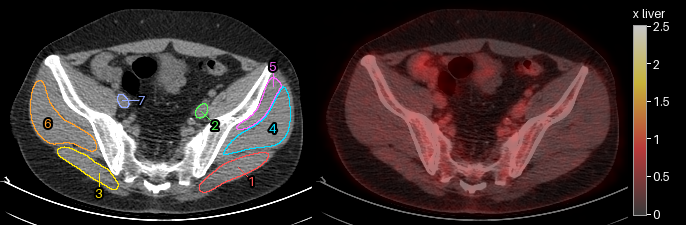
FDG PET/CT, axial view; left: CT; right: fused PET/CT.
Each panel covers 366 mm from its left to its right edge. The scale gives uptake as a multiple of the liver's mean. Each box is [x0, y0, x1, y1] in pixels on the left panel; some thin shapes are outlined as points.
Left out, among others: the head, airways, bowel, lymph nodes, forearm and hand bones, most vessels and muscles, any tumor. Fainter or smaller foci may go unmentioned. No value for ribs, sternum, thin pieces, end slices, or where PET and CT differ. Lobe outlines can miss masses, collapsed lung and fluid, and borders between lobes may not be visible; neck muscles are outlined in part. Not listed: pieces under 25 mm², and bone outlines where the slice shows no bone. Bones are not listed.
Pelvic level.
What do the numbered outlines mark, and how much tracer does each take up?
1: left gluteus maximus, mean uptake 0.2 times the liver's
2: left iliac vein
3: right gluteus maximus, mean uptake 0.3 times the liver's
4: left gluteus medius, mean uptake 0.3 times the liver's
5: left gluteus minimus, mean uptake 0.2 times the liver's
6: right gluteus medius, mean uptake 0.3 times the liver's
7: right iliac vein
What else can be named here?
Left iliac artery: [208, 90, 214, 96]
Right iliac artery: [112, 84, 118, 90]
Left deep back muscles: [172, 186, 183, 193]
Right deep back muscles: [131, 182, 142, 188]
Right gluteus minimus: outline 46,72 51,75 62,100 84,119 86,126 65,117 54,107 45,85; mean uptake 0.3 times the liver's
Left iliopsoas: [208, 69, 261, 117]; mean uptake 0.2 times the liver's
Right iliopsoas: [68, 71, 116, 113]; mean uptake 0.3 times the liver's